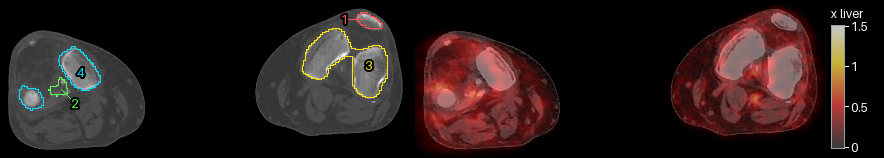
[18F]FDG PET/CT, axial view (bone window); CT on the left, PET fused with CT on the right.
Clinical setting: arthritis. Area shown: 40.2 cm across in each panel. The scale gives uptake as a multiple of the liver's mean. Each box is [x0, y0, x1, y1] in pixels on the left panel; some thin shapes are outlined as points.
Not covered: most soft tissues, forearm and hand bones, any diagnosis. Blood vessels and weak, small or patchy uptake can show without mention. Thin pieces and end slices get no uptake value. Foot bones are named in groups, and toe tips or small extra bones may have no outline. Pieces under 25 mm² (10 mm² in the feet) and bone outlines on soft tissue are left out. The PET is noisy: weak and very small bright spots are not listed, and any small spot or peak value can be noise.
At or near the knees.
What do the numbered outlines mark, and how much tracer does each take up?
1: left kneecap, about 0.1 x liver
2: right tibia
3: left femur, about 0.1 x liver
4: right femur, about 0.3 x liver